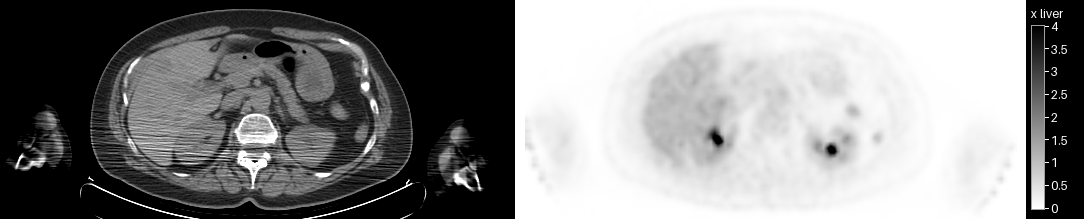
FDG PET/CT, axial slice; CT on the left, PET in inverted gray scale on the right.
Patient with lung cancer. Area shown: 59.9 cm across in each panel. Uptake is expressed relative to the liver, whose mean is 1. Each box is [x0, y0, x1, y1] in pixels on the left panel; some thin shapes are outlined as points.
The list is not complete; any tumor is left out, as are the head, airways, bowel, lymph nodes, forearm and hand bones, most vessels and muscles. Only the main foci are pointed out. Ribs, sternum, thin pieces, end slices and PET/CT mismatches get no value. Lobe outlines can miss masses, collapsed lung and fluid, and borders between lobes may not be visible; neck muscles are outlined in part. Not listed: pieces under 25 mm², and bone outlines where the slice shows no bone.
The slice passes through the abdomen.
Outlined structures:
- Left kidney: [285, 124, 334, 166]; mean uptake 1.2 times the liver's
- Right kidney: [174, 117, 226, 163]; mean uptake 1.4 times the liver's
- Liver: [128, 40, 226, 164] and [225, 33, 249, 40]; here 1.0 times the whole liver's mean
- Pancreas: outline 261,63 272,64 284,74 304,112 302,117 289,111 274,78 264,71 252,76 245,86 236,87 232,84 229,76 237,68; mean uptake 0.5 times the liver's
- Stomach: [225, 39, 293, 68] and [297, 71, 333, 100]; mean uptake 0.4 times the liver's
- Aorta: [251, 88, 270, 109]; mean uptake 0.7 times the liver's
- Inferior vena cava: [223, 90, 242, 107]
- Portal and splenic vein: [206, 85, 217, 90] and [225, 78, 231, 84]
- Left deep back muscles: [258, 165, 311, 195]; mean uptake 0.3 times the liver's
- Right deep back muscles: [192, 165, 248, 191]; mean uptake 0.4 times the liver's
- Right psoas: [229, 136, 232, 144]
- Vertebrae (parts of two levels): [236, 114, 276, 143] and [237, 151, 246, 162] and [264, 153, 269, 158] and outline 242,159 249,159 253,163 261,159 266,162 264,166 256,171 252,182 253,187 251,187 252,179 250,170 241,164; mean uptake 0.6 times the liver's
- Right ribs: [130, 143, 135, 150] and [174, 173, 186, 176]
- Left ribs: [371, 101, 378, 113] and [365, 136, 375, 152] and [316, 173, 330, 177]
Increased uptake in or close to the left kidney lies at [310, 143, 322, 156]; peak above 4 times the liver's mean, the top of the scale. On PET there is increased uptake at [192, 127, 208, 147], in or next to the right kidney (peak above 4 times the liver's mean, the top of the scale).